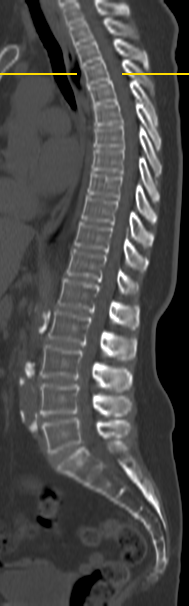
The yellow line on this side view shows where the following axial slice lies.
The line crosses the T4 vertebral body.
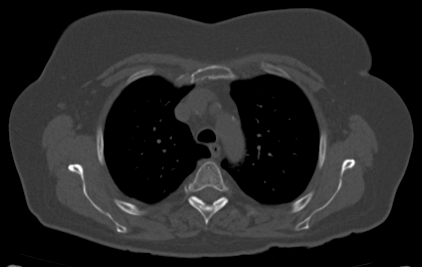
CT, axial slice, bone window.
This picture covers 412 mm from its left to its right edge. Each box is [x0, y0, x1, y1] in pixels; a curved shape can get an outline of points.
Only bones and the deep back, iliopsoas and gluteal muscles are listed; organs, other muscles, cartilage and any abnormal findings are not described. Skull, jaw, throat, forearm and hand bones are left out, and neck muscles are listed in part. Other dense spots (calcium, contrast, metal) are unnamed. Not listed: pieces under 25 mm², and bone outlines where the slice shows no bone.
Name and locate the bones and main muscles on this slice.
T4 vertebra: [190, 162, 226, 191] and outline 188,198 205,205 212,205 213,203 215,205 225,198 227,202 223,207 214,211 205,222 204,215 190,204. The part of T5 is at [190, 197, 203, 202] and [214, 197, 224, 204]. Left 2nd rib: [264, 65, 290, 77]. Left 3rd rib: [319, 134, 326, 168]. Left 4th rib at [291, 192, 312, 211]. Right 2nd rib at [127, 69, 152, 84]. Right 3rd rib at [97, 128, 102, 164]. Right 4th rib: [116, 200, 144, 214]. Right 5th rib at [185, 184, 190, 195]. The sternum is at [190, 65, 233, 81]. Left scapula at outline 345,159 353,159 355,163 343,173 341,186 335,196 310,217 308,227 298,228 299,223 324,205 335,192 339,183 341,165. The right scapula is at outline 75,163 82,166 88,196 98,207 122,225 125,228 124,231 118,231 114,222 99,211 85,196 81,178 68,169 70,164. The left deep back muscles are at [213, 209, 247, 230]. The right deep back muscles are at [168, 208, 203, 230].